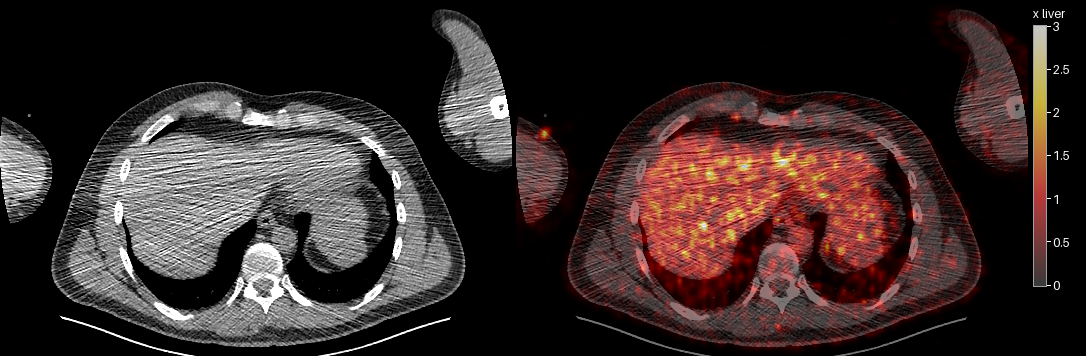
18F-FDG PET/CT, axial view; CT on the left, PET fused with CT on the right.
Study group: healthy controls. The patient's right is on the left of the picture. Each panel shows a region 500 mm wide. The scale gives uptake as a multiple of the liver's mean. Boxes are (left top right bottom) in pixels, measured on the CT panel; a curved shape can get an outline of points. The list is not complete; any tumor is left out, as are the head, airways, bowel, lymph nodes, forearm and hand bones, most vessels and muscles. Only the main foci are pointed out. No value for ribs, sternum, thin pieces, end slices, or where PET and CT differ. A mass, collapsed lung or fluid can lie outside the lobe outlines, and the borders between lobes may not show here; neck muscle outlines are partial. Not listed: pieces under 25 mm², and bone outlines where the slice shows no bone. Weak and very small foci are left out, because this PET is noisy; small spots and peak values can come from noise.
Lower chest and upper abdomen.
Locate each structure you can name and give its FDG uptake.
Structures:
Liver: (124 135 271 274); mean uptake on this slice 1.1 times the whole liver's mean
Left lower lobe: outline 387,199 393,199 397,224 389,261 378,280 366,292 346,303 325,303 308,297 287,267 298,252 299,232 295,219 311,219 311,237 307,238 304,254 316,268 329,272 363,258 371,245 381,238 388,218 385,212; mean uptake 0.3 times the liver's
Right lower lobe: outline 250,219 255,221 254,235 241,252 237,275 225,294 209,306 198,309 169,306 150,291 130,261 124,224 132,251 153,272 172,278 192,278 206,272 213,264 221,242; mean uptake 0.5 times the liver's
Right middle lobe: (152 121 182 138)
Left upper lobe: (371 156 393 198)
Spleen: (318 212 363 261); mean uptake 1.0 times the liver's
Myocardium: (298 150 360 210); mean uptake 0.8 times the liver's
Left ventricle: (331 157 353 179)
Right ventricle: (280 139 339 186); mean uptake 0.9 times the liver's
Aorta: (272 227 297 252); mean uptake 0.8 times the liver's
Inferior vena cava: (230 201 258 223); mean uptake 1.2 times the liver's
Left deep back muscles: (271 299 325 326); mean uptake 0.1 times the liver's
Right deep back muscles: (211 301 260 329); mean uptake 0.2 times the liver's
Left humerus: (490 95 508 118); mean uptake 0.1 times the liver's
Sternum: (243 113 276 124)
Vertebrae (parts of two levels): (249 244 280 269) and (271 281 282 293) and (244 284 256 293) and (244 291 282 312)
Right ribs: (141 116 171 141) and (120 160 128 179) and (115 202 122 223) and (120 248 133 278) and (227 278 244 304) and (155 304 193 320)
Left ribs: (361 137 384 155) and (392 171 399 187) and (397 204 405 223) and (392 237 400 260) and (281 276 311 305) and (351 285 382 309)